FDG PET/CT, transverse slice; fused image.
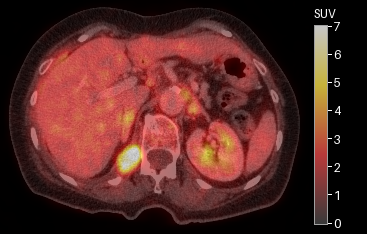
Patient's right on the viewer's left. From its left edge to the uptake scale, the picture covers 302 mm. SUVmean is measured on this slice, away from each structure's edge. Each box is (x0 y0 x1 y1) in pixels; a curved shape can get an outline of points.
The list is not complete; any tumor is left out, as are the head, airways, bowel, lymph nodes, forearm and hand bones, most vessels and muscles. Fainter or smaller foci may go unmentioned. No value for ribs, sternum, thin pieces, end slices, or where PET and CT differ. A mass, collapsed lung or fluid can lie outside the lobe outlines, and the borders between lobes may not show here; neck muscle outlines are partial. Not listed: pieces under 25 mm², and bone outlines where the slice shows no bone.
Abdominal level.
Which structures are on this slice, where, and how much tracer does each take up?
The left adrenal gland is at (189 97 208 117). The right adrenal gland is at (121 109 136 140). The left kidney is at (186 121 242 180), SUVmean about 3.1, above the liver. The liver is at outline 205,32 230,41 245,56 221,54 205,63 168,56 160,57 150,65 141,65 126,45 124,53 130,61 130,70 121,73 116,82 99,92 100,98 108,98 131,87 142,86 129,91 122,101 119,142 99,173 78,176 64,170 37,122 41,87 55,66 95,38 114,38 127,43 146,35 174,40, SUVmean about 2.5. Pancreas at (201 92 208 100). Spleen (245 111 276 176): SUVmean about 2.2, similar to the liver. The stomach is at (221 54 257 90), SUVmean about 1.3, below the liver. Aorta, (160 89 184 114), SUVmean about 2.1, below the liver. Inferior vena cava (123 86 148 113): SUVmean about 2.1, below the liver. Portal and splenic vein at (100 77 136 97) and (191 81 204 93). Left deep back muscles (165 177 219 208): SUVmean about 1.1. Right deep back muscles (98 178 150 199): SUVmean about 1.0. The vertebrae (parts of two levels) are at (141 115 179 177) and (143 167 171 193), SUVmean about 2.4. Right ribs: (40 60 51 74) and (31 92 36 105) and (31 129 37 148) and (60 174 76 185) and (109 177 120 183). Left ribs: (254 60 265 74) and (271 91 277 102) and (277 132 282 150) and (245 177 259 188) and (197 180 210 188).
On PET there is increased uptake at (201 147 212 163) and (223 136 231 146), in or next to the left kidney (highest among them: peak SUV 5.0 in this picture).
Focal uptake in the right adrenal gland, at (126 116 131 121): peak SUV 4.6 in this picture.
Further areas of uptake in the abdomen or pelvis: (118 145 141 171); peak over SUV 7, where the scale ends.